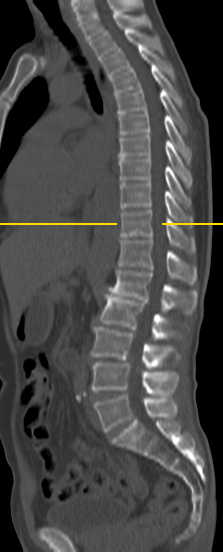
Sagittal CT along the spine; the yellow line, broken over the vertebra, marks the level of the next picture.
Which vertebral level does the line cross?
The line crosses the T11 vertebral body.
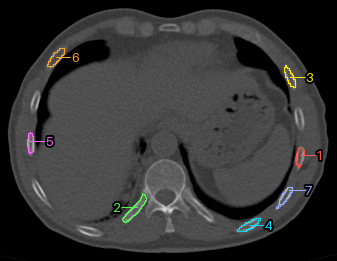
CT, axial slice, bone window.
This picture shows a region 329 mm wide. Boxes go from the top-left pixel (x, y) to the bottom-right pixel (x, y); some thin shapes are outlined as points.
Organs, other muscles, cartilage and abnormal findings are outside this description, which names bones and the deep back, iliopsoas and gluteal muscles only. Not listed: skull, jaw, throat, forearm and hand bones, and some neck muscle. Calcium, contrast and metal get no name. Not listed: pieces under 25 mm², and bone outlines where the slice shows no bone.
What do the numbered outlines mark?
1: left 8th rib
2: right 11th rib
3: left 6th rib
4: left 10th rib
5: right 8th rib
6: right 6th rib
7: left 9th rib
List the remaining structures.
Part of T10: (165, 218) to (173, 232)
T11 vertebra: (144, 159) to (189, 217)
Left 7th rib: (294, 107) to (303, 127)
Left 11th rib: (185, 189) to (213, 221)
Right 7th rib: (31, 90) to (39, 109)
Right 9th rib: (31, 179) to (50, 206)
Right 10th rib: (76, 225) to (101, 235)
Left deep back muscles: (174, 215) to (223, 237)
Right deep back muscles: (116, 215) to (164, 238)